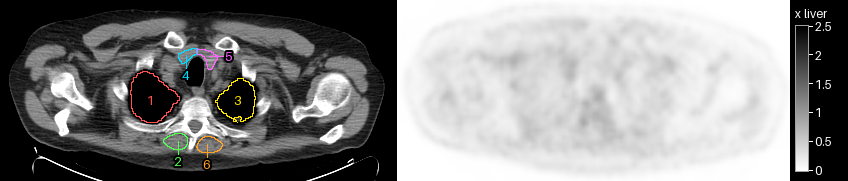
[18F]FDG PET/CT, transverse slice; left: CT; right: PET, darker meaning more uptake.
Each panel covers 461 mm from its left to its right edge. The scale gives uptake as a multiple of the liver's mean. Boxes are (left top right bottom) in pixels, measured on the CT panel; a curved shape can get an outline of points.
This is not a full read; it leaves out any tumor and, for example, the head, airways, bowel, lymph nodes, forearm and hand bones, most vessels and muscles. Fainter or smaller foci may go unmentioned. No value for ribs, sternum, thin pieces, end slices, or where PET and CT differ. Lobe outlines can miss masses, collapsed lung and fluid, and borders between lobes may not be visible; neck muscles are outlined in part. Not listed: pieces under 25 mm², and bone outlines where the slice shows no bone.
Lower neck and top of the chest.
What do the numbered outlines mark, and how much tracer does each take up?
1: upper lobe of the right lung, about 0.3 x liver
2: right paraspinal muscles, about 0.4 x liver
3: upper lobe of the left lung, about 0.3 x liver
4: right lobe of the thyroid
5: left lobe of the thyroid
6: left paraspinal muscles, about 0.5 x liver
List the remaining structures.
Left clavicle: (216 36 239 52)
Right clavicle: (163 32 183 48); about 0.3 x liver
Left humerus: (315 73 350 111); about 0.1 x liver
Right humerus: (51 72 69 84)
Left scapula: (293 98 330 120) and (321 125 344 142); about 0.2 x liver
Right scapula: (51 75 91 134); about 0.4 x liver
Vertebrae (parts of two levels): (182 97 209 115) and (166 115 193 135) and (196 117 223 137) and (189 135 197 150)
Right ribs: (136 57 152 70) and (114 83 127 100) and (128 117 177 131)
Left ribs: (242 66 254 81) and (257 98 269 114) and (209 117 247 136)